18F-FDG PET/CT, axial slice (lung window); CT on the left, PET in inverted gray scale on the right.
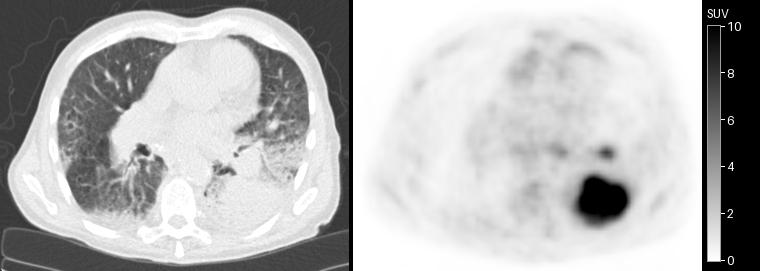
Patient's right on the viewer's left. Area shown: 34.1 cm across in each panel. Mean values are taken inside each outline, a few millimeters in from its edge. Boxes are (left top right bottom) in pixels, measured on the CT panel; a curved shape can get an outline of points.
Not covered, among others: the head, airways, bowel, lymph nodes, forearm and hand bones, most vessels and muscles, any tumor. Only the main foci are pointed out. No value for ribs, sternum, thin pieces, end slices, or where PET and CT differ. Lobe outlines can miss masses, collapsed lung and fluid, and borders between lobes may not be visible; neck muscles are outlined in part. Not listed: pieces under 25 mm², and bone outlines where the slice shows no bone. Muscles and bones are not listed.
Chest.
Anatomy and uptake:
- Left lower lobe: (264 140 302 180)
- Right lower lobe: (66 151 166 218); SUVmean 0.7
- Right middle lobe: (124 91 145 110)
- Left upper lobe: (229 35 309 153); SUVmean 0.7
- Right upper lobe: (58 37 175 165); SUVmean 0.6
- Left atrium: (169 112 222 142); SUVmean 1.7
- Right atrium: (153 60 175 90); SUVmean 2.7
- Right ventricle: (204 44 252 86); SUVmean 1.5
- Aorta: (170 69 211 105) and (179 154 212 185); SUVmean 1.6
- Pulmonary artery: (130 127 145 142)
Increased uptake in the chest, left of the midline, next to a left rib covers (209 169 282 229) (peak above SUV 10, the top of the scale). Focal uptake in the chest, left of the midline, next to the left upper lobe and the left lower lobe, at (235 144 264 163): peak SUV 7.5 in this picture. There is a focus of increased uptake in the chest, left of the midline, next to the aorta and the left atrium (peak SUV 4.6 in this picture), at (189 141 218 159). There is a focus of increased uptake in the chest, near the midline (peak SUV 3.1 in this picture), at (159 145 184 159).